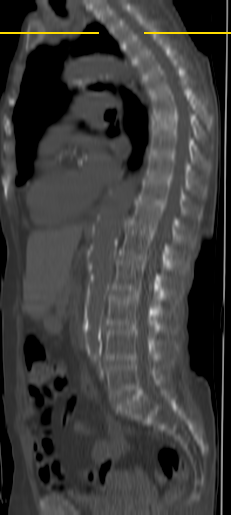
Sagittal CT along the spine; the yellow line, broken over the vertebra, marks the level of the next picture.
Level: T3.
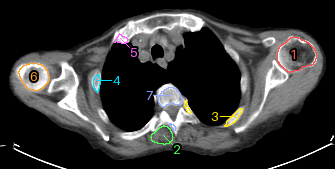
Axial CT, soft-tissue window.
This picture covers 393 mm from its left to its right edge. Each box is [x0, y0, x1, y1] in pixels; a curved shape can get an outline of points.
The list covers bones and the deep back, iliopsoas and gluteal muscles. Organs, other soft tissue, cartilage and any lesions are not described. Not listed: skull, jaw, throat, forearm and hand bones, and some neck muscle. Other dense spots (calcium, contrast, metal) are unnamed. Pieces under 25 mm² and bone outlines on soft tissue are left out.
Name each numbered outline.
1: left humerus
2: right deep back muscles
3: left 4th rib
4: right 2nd rib
5: right 1st rib
6: right humerus
7: T3 vertebra
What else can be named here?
Part of T2: [161, 85, 170, 90]
Part of T4: outline 181,108 194,120 194,123 184,121 175,131 176,126 165,121 155,130 152,130 155,121 160,118 163,111 174,122
Left 1st rib: [191, 23, 202, 31]
Left 2nd rib: [226, 47, 236, 60]
Left 3rd rib: [240, 78, 245, 91]
Right 3rd rib: [99, 110, 108, 121]
Right 4th rib: outline 158,115 158,119 143,134 130,139 122,136 123,133 131,133 147,126
Sternum: [134, 14, 181, 33]
Left scapula: outline 274,60 287,72 287,77 267,92 261,112 252,123 238,132 236,129 259,108 263,100 266,72 and [264, 38, 274, 45]
Right scapula: outline 63,63 76,75 76,100 80,111 107,135 107,139 91,122 58,104 66,95 63,88 48,91 50,81 61,76
Left deep back muscles: [178, 124, 200, 142]